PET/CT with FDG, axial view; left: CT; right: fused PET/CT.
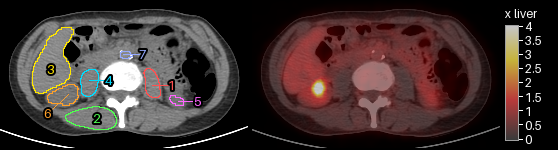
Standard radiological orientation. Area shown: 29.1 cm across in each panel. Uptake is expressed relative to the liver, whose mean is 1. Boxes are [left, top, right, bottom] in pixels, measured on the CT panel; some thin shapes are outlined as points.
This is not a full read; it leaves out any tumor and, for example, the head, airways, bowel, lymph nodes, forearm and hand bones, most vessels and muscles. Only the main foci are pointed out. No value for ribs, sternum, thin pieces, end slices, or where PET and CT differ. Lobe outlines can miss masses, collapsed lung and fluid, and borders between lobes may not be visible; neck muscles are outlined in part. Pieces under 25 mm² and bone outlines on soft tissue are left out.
Abdominal level.
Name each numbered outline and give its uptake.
1: left psoas, mean uptake 0.2 times the liver's
2: right deep back muscles, mean uptake 0.3 times the liver's
3: liver, here 1.0 times the whole liver's mean
4: right psoas, mean uptake 0.3 times the liver's
5: left kidney
6: right kidney, mean uptake 1.7 times the liver's
7: aorta
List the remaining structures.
Left deep back muscles: [127, 104, 177, 130]; mean uptake 0.3 times the liver's
Vertebra: [101, 62, 141, 90] and outline 109,99 120,104 127,99 135,102 124,109 123,126 119,126 118,111 108,105
Increased uptake in or close to the right kidney lies at [59, 80, 73, 96]; peak above 4 times the liver's mean, the top of the scale.